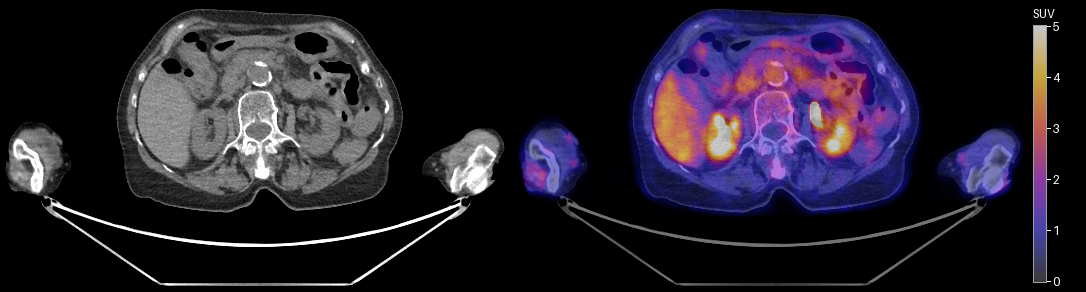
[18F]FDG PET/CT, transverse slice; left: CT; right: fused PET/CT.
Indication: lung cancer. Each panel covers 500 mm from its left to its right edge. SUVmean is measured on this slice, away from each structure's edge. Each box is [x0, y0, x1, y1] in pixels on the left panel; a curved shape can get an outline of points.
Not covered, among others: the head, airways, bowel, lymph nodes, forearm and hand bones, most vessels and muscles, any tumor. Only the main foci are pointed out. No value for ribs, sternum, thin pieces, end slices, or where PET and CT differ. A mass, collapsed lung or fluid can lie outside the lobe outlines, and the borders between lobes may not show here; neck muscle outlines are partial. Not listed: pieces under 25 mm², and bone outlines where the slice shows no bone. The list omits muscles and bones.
Abdominal level.
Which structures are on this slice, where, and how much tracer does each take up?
[{"structure": "left kidney", "location": "[300, 108, 339, 153]", "uptake": "SUVmean 4.2, above the liver"}, {"structure": "right kidney", "location": "[191, 108, 225, 158]", "uptake": "above SUV 5, the top of the scale"}, {"structure": "liver", "location": "[138, 66, 194, 165]", "uptake": "SUVmean 3.0"}, {"structure": "pancreas", "location": "[226, 62, 237, 75]"}, {"structure": "stomach", "location": "[281, 31, 334, 62]", "uptake": "SUVmean 1.3, below the liver"}, {"structure": "aorta", "location": "[246, 62, 271, 84]", "uptake": "SUVmean 2.9, similar to the liver"}, {"structure": "inferior vena cava", "location": "[224, 79, 242, 92]"}]
On PET there is increased uptake at [312, 140, 322, 150] and [321, 127, 326, 134], in or next to the left kidney (brightest of these: peak above SUV 5, the top of the scale). Increased uptake in or close to the right kidney lies at [195, 116, 214, 153]; peak above SUV 5, the top of the scale.
There is also increased uptake at [294, 102, 304, 126] (peak above SUV 5, the top of the scale).